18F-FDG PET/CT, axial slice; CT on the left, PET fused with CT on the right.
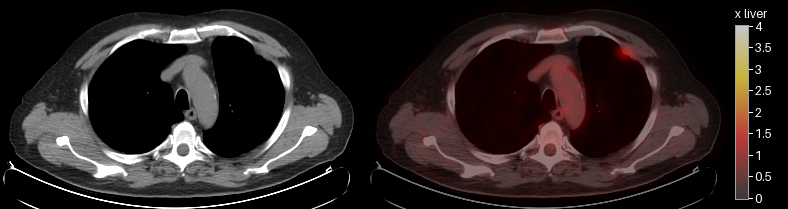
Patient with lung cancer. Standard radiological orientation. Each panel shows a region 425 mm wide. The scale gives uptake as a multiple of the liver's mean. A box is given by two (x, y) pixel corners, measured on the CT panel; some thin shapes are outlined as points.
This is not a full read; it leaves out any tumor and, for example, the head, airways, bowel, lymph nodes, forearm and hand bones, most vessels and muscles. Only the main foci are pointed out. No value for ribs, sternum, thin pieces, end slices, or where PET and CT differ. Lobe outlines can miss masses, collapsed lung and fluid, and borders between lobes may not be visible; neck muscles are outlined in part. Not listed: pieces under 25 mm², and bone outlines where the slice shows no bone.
Thoracic level.
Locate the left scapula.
Outline (308, 126) (313, 127) (314, 132) (304, 136) (290, 151) (272, 160) (267, 165) (268, 169) (266, 171) (245, 172) (248, 168) (261, 167) (269, 160) (292, 148) (299, 140) (303, 130).
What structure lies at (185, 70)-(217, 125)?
Aorta, mean uptake 0.7 times the liver's.
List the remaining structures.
Left upper lobe: (204, 37)-(283, 146); mean uptake 0.2 times the liver's
Right deep back muscles: (151, 161)-(178, 178); mean uptake 0.3 times the liver's
Left deep back muscles: (187, 161)-(211, 177); mean uptake 0.3 times the liver's
Right ribs: (111, 37)-(131, 53) and (80, 86)-(87, 114) and outline (169, 136) (171, 137) (171, 140) (166, 147) (164, 147) (160, 149) (158, 151) (158, 153) (154, 156) (152, 153) (147, 153) (142, 158) (142, 159) (139, 161) (136, 161) (135, 162) (132, 162) (131, 163) (126, 163) (122, 161) (117, 160) (109, 156) (106, 153) (107, 151) (108, 151) (109, 152) (112, 152) (113, 153) (116, 153) (117, 154) (121, 154) (122, 155) (126, 155) (127, 156) (130, 156) (131, 155) (140, 155) (144, 153) (149, 153) (159, 145) (163, 143) (168, 138)
Right upper lobe: (89, 40)-(184, 152); mean uptake 0.2 times the liver's
Left lower lobe: (204, 138)-(253, 156)
Sternum: (166, 29)-(200, 43)
Right scapula: outline (62, 136) (68, 138) (77, 154) (105, 165) (119, 165) (124, 169) (125, 174) (115, 172) (96, 176) (97, 169) (91, 161) (77, 156) (66, 144) (57, 143) (57, 138)
Vertebrae (parts of two levels): (176, 122)-(193, 133) and outline (178, 131) (193, 134) (193, 148) (204, 155) (207, 161) (194, 159) (181, 169) (169, 159) (156, 158) (159, 154) (170, 153) (174, 135)
Left ribs: (236, 34)-(250, 42) and (278, 67)-(289, 87) and outline (286, 111) (288, 111) (288, 116) (281, 132) (265, 149) and (196, 137)-(211, 154)
Focal uptake in the chest, left of the midline, at (255, 50)-(260, 54): peak uptake 1.5 times the liver's mean.